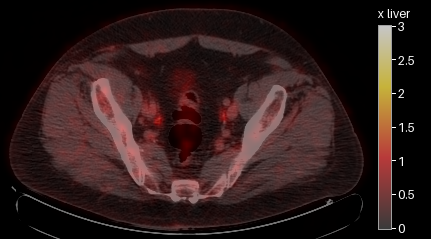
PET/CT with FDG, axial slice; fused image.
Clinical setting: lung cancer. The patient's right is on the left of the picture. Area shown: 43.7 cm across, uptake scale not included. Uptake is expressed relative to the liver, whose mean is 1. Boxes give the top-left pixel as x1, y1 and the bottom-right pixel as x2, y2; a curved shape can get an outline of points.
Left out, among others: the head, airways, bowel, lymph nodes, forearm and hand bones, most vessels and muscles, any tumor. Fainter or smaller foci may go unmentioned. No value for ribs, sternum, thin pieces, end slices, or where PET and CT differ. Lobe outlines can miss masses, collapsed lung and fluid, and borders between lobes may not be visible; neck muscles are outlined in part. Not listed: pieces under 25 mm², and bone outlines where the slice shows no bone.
The slice passes through the pelvis.
Outlined structures:
- Left external iliac artery: x1=223 y1=98 x2=229 y2=104
- Right external iliac artery: x1=142 y1=105 x2=146 y2=114
- Left external iliac vein: x1=227 y1=105 x2=236 y2=119
- Right iliac vein: x1=147 y1=105 x2=154 y2=117
- Left gluteus maximus: x1=226 y1=153 x2=322 y2=201; mean uptake 0.2 times the liver's
- Right gluteus maximus: x1=46 y1=140 x2=140 y2=198; mean uptake 0.3 times the liver's
- Left gluteus medius: x1=262 y1=96 x2=330 y2=157; mean uptake 0.2 times the liver's
- Right gluteus medius: x1=44 y1=84 x2=112 y2=153; mean uptake 0.3 times the liver's
- Left gluteus minimus: outline 297,93 305,94 306,100 284,131 268,140 269,134 284,117; mean uptake 0.3 times the liver's
- Right gluteus minimus: outline 74,79 84,85 90,105 107,129 109,137 93,128 83,117 69,85; mean uptake 0.3 times the liver's
- Left iliopsoas: x1=233 y1=71 x2=295 y2=116; mean uptake 0.2 times the liver's
- Right iliopsoas: x1=86 y1=65 x2=140 y2=116; mean uptake 0.3 times the liver's
- Left ilium: outline 275,85 282,87 286,93 282,116 246,161 235,181 228,186 227,175 242,150 245,127; mean uptake 0.4 times the liver's
- Right ilium: outline 99,79 107,80 115,102 130,124 140,160 139,179 135,180 131,176 110,131 94,110 91,86; mean uptake 0.5 times the liver's
- Sacrum: x1=166 y1=174 x2=226 y2=202 and x1=141 y1=161 x2=160 y2=193; mean uptake 0.4 times the liver's